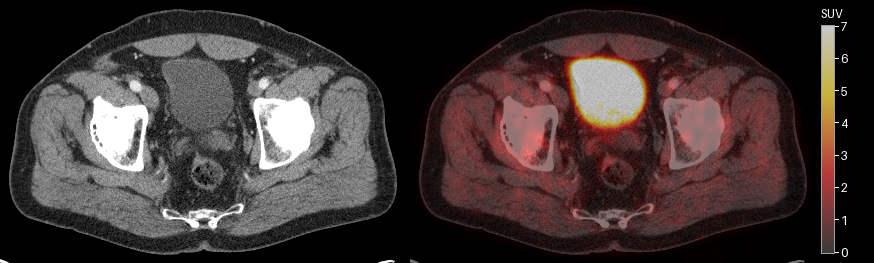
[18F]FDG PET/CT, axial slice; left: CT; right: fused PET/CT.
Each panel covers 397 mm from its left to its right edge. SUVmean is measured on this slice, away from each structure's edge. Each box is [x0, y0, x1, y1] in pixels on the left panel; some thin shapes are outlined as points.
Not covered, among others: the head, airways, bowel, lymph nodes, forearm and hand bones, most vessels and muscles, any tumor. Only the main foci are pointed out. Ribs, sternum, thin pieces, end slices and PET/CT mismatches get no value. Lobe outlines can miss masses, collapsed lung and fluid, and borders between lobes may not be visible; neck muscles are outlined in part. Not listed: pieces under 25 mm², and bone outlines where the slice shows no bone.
The slice passes through the pelvis.
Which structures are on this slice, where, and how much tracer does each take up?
On this slice:
- Urinary bladder: [165, 59, 232, 128]; peak above SUV 7, the top of the scale
- Left external iliac or femoral artery: [258, 77, 268, 88]
- Right external iliac or femoral artery: [129, 80, 140, 90]
- Left external iliac or femoral vein: [248, 82, 260, 95]
- Right external iliac or femoral vein: [140, 86, 157, 107]; SUVmean 0.9
- Left gluteus maximus: [229, 162, 373, 232]; SUVmean 0.7
- Right gluteus maximus: [34, 169, 168, 236]; SUVmean 0.7
- Left gluteus medius: [312, 94, 365, 173]; SUVmean 0.9
- Right gluteus medius: [32, 99, 83, 178]; SUVmean 1.0
- Left gluteus minimus: outline 331,93 337,101 330,133 308,161 294,167 314,139 323,115 325,97; SUVmean 0.9
- Right gluteus minimus: outline 71,100 76,100 83,128 110,167 95,164 87,158 66,127 64,116; SUVmean 1.2
- Left iliopsoas: [269, 69, 325, 98]; SUVmean 0.8
- Right iliopsoas: [83, 74, 134, 105]; SUVmean 1.1
- Left ilium and acetabulum: [254, 97, 313, 168]; SUVmean 0.8
- Right ilium and acetabulum: [91, 97, 147, 170]; SUVmean 1.1
- Sacrum: outline 237,203 242,205 242,210 221,216 216,227 209,225 208,218 198,219 197,227 192,227 185,219 166,218 163,215 163,210 176,211 181,216 198,210 223,213; SUVmean 0.6
- Left femur: [286, 117, 299, 136]